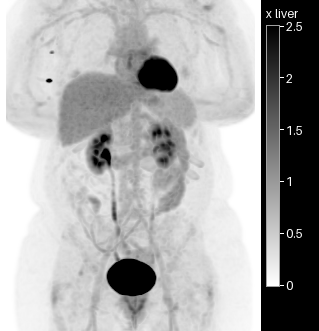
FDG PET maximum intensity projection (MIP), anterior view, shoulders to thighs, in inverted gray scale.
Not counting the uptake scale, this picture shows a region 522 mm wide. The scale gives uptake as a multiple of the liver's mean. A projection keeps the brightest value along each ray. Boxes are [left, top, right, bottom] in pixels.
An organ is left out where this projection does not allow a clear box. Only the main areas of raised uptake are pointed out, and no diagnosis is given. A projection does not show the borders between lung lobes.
| Structure | Location | Uptake |
|---|---|---|
| heart | [112, 48, 178, 94] | peak over 2.5 x liver, where the scale ends |
| liver | [56, 74, 151, 150] | projected value about 1.1 x the liver's mean |
| spleen | [142, 88, 195, 134] | projected value about 0.8 x the liver's mean |
| left kidney | [144, 120, 179, 171] | peak over 2.5 x liver, where the scale ends |
| right kidney | [85, 127, 114, 177] | peak over 2.5 x liver, where the scale ends |
| urinary bladder | [106, 258, 155, 297] | peak over 2.5 x liver, where the scale ends |
Further areas of uptake project over the abdomen or pelvis at [128, 258, 142, 262]; peak over 2.5 x liver, where the scale ends.